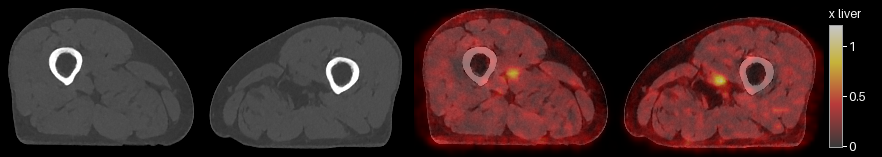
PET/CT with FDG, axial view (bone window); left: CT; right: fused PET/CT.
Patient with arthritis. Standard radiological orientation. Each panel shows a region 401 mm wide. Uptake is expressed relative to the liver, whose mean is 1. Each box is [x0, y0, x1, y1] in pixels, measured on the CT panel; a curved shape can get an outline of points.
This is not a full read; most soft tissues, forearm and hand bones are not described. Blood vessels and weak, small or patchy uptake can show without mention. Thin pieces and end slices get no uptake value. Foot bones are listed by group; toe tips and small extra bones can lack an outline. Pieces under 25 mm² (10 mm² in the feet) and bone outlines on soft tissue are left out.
The slice passes through the thighs.
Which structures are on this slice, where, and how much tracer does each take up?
Left femur [326, 55, 359, 94]: mean uptake 0.1 times the liver's. The right femur is at [48, 46, 82, 85], mean uptake 0.1 times the liver's.